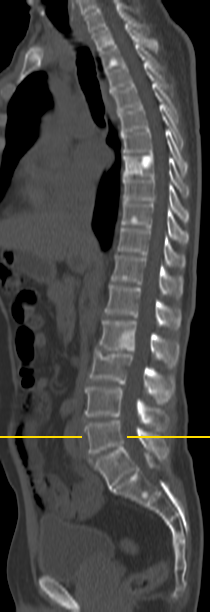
The yellow line on this side view shows where the following axial slice lies.
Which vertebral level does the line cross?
The line runs through the body of L5.
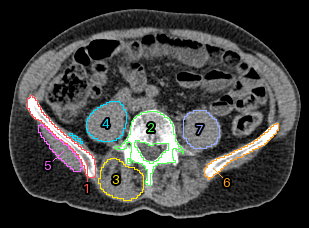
CT, axial slice, soft-tissue window.
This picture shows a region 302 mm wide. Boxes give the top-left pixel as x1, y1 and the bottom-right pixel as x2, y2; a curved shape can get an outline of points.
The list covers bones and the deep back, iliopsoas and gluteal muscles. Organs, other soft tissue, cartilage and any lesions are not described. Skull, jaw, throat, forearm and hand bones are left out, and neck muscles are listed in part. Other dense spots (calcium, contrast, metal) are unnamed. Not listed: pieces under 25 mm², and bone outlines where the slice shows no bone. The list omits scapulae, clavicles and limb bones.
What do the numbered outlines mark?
1: right hip bone
2: L5 vertebra
3: right deep back muscles
4: right psoas and iliacus
5: right gluteus medius
6: left hip bone
7: left psoas
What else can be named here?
Left deep back muscles: x1=157 y1=167 x2=202 y2=205